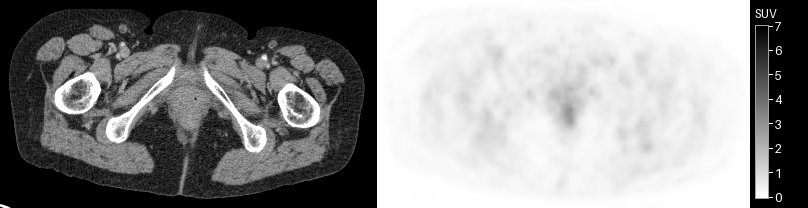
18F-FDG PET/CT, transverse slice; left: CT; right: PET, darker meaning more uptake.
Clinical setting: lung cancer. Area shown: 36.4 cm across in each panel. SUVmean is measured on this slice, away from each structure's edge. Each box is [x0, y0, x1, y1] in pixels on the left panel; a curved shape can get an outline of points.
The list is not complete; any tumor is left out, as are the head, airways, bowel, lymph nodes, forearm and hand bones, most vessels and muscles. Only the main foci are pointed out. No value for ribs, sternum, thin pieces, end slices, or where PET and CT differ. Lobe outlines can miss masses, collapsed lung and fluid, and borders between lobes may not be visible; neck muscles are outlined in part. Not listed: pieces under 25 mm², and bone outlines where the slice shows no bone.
Pelvis.
On this slice:
Left gluteus maximus: [216, 133, 324, 183]; mean SUV 0.5
Right gluteus maximus: [43, 117, 150, 171]; mean SUV 0.5
Left iliopsoas muscle: [271, 67, 292, 86]; mean SUV 0.6
Right iliopsoas muscle: [93, 60, 108, 76]
Left ischiopubic ramus and ischium: outline 203,69 224,90 246,121 264,129 265,143 259,151 246,149 242,130 206,85; mean SUV 0.8
Right ischiopubic ramus and ischium: outline 173,67 172,80 138,110 125,139 121,142 109,139 106,134 108,121 129,112; mean SUV 0.9
Left femur: [277, 83, 320, 127]; mean SUV 0.6
Right femur: [54, 72, 100, 113]; mean SUV 0.7